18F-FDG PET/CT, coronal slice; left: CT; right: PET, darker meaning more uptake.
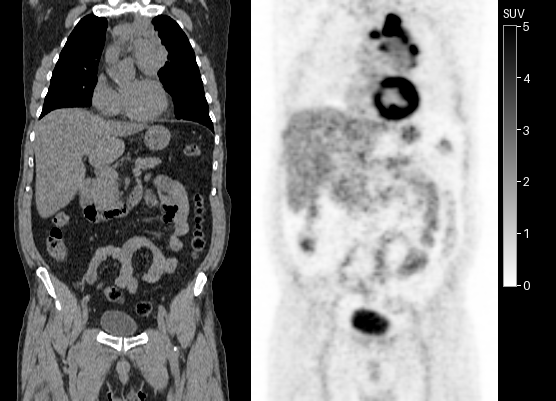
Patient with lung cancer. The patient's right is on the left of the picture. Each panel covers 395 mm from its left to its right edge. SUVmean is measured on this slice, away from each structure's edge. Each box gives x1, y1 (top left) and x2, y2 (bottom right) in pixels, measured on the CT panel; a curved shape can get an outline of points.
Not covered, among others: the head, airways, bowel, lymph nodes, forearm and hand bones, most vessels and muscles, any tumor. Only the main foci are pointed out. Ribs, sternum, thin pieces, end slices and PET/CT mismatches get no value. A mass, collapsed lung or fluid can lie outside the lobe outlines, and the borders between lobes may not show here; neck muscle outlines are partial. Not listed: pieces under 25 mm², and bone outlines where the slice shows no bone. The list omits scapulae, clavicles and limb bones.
The plane lies in the middle of the trunk.
[{"structure": "liver", "location": "x1=34 y1=107 x2=145 y2=216", "uptake": "SUVmean 1.9"}, {"structure": "left lower lobe", "location": "x1=179 y1=112 x2=214 y2=132"}, {"structure": "right middle lobe", "location": "x1=40 y1=73 x2=97 y2=113", "uptake": "SUVmean 0.5"}, {"structure": "left upper lobe", "location": "x1=152 y1=13 x2=209 y2=117", "uptake": "SUVmean 0.6"}, {"structure": "right upper lobe", "location": "x1=52 y1=13 x2=107 y2=74", "uptake": "SUVmean 0.5"}, {"structure": "pancreas", "location": "x1=90 y1=174 x2=118 y2=207 and x1=136 y1=157 x2=160 y2=170", "uptake": "SUVmean 2.0"}, {"structure": "stomach", "location": "x1=144 y1=126 x2=171 y2=151", "uptake": "SUVmean 1.9"}, {"structure": "myocardium", "location": "outline 144,77 160,82 165,93 168,94 168,108 156,119 138,121 129,117 124,110 122,94 126,97 132,110 138,114 153,114 159,110 162,104 161,94 154,85 149,83 135,85 132,81 134,79 143,79", "uptake": "above SUV 5, the top of the scale"}, {"structure": "right atrium", "location": "x1=90 y1=73 x2=121 y2=117", "uptake": "SUVmean 1.3"}, {"structure": "left ventricle", "location": "x1=123 y1=82 x2=161 y2=113", "uptake": "SUVmean 3.9"}, {"structure": "right ventricle", "location": "x1=119 y1=94 x2=123 y2=111"}, {"structure": "aorta", "location": "x1=106 y1=45 x2=125 y2=83"}, {"structure": "left iliac or femoral artery", "location": "x1=158 y1=305 x2=167 y2=316 and x1=173 y1=347 x2=176 y2=349"}, {"structure": "right iliac or femoral artery", "location": "x1=81 y1=296 x2=88 y2=306"}, {"structure": "left iliac or femoral vein", "location": "x1=157 y1=311 x2=170 y2=346"}, {"structure": "right iliac or femoral vein", "location": "x1=81 y1=305 x2=88 y2=327"}, {"structure": "portal and splenic vein", "location": "outline 88,156 94,157 103,165 107,165 107,168 115,171 118,177 95,170 90,166 and x1=131 y1=169 x2=140 y2=175", "uptake": "SUVmean 1.5"}, {"structure": "main pulmonary artery", "location": "x1=120 y1=58 x2=134 y2=78", "uptake": "SUVmean 1.3"}, {"structure": "right gluteus minimus", "location": "x1=40 y1=287 x2=44 y2=301"}, {"structure": "left iliopsoas", "location": "x1=164 y1=275 x2=196 y2=348", "uptake": "SUVmean 0.8"}, {"structure": "right iliopsoas", "location": "x1=50 y1=277 x2=82 y2=353", "uptake": "SUVmean 0.8"}, {"structure": "left hip bone", "location": "x1=123 y1=334 x2=146 y2=349 and x1=195 y1=272 x2=205 y2=295", "uptake": "SUVmean 1.4"}, {"structure": "right hip bone", "location": "x1=98 y1=332 x2=121 y2=349 and x1=37 y1=266 x2=53 y2=295 and x1=56 y1=302 x2=58 y2=308", "uptake": "SUVmean 1.4"}, {"structure": "sternum", "location": "x1=112 y1=2 x2=143 y2=14"}, {"structure": "right ribs", "location": "x1=93 y1=6 x2=105 y2=16 and x1=75 y1=19 x2=79 y2=23 and x1=61 y1=37 x2=66 y2=46 and x1=54 y1=54 x2=57 y2=63 and x1=47 y1=71 x2=51 y2=80 and x1=42 y1=88 x2=46 y2=96 and x1=37 y1=107 x2=41 y2=117 and x1=30 y1=133 x2=33 y2=141 and x1=28 y1=157 x2=32 y2=166"}, {"structure": "left ribs", "location": "x1=152 y1=6 x2=162 y2=14 and x1=176 y1=21 x2=182 y2=27 and x1=189 y1=39 x2=193 y2=48 and x1=196 y1=56 x2=200 y2=65 and x1=201 y1=75 x2=205 y2=83 and x1=205 y1=94 x2=210 y2=102 and x1=209 y1=112 x2=215 y2=121 and x1=215 y1=137 x2=217 y2=143 and x1=213 y1=163 x2=217 y2=170 and x1=212 y1=187 x2=215 y2=194"}]
An area of increased uptake lies in the chest, left of the midline, next to the left upper lobe, covering x1=117 y1=13 x2=168 y2=66; peak above SUV 5, the top of the scale. There is a focus of increased uptake in the chest, left of the midline (peak SUV 3.0 in this picture), at x1=144 y1=54 x2=149 y2=57.
There is also increased uptake at x1=102 y1=311 x2=134 y2=333 (peak above SUV 5, the top of the scale).